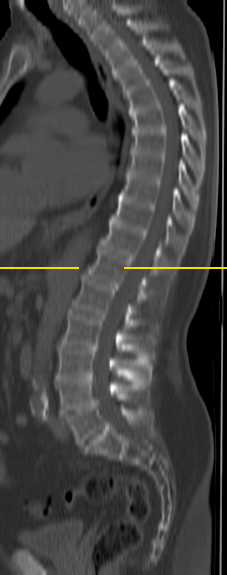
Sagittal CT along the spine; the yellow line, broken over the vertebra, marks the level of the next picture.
The slice is at T12.
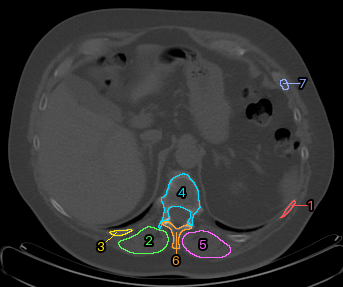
Axial CT, bone window.
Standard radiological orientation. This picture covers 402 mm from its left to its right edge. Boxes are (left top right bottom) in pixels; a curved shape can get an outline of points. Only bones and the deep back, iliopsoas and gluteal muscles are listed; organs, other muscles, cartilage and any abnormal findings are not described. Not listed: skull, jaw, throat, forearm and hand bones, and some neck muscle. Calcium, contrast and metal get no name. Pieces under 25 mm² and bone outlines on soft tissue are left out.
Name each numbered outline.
1: left 10th rib
2: right deep back muscles
3: right 11th rib
4: T12 vertebra
5: left deep back muscles
6: T11 vertebra
7: left 7th rib
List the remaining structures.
Left 8th rib: (294 109 300 121)
Left 9th rib: (302 148 307 160)
Left 11th rib: (228 235 248 241)
Right 8th rib: (39 95 46 110)
Right 9th rib: (34 136 38 149)
Right 10th rib: (51 199 68 216)